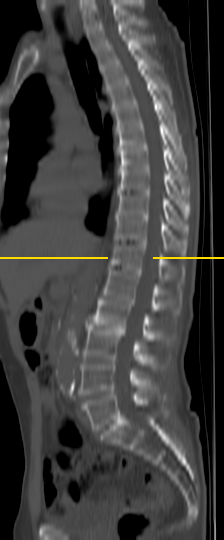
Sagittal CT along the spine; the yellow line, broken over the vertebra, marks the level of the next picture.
The line runs through the body of T12.
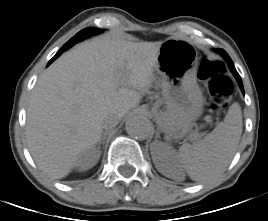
CT, axial slice, soft-tissue window.
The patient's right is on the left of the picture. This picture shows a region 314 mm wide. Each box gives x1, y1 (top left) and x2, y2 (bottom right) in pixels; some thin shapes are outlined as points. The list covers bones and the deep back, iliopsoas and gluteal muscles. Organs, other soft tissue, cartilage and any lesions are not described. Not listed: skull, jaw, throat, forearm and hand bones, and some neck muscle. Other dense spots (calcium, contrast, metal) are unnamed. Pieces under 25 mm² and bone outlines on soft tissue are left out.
[{"structure": "T12 vertebra", "location": "x1=105 y1=137 x2=147 y2=186"}, {"structure": "left 7th rib", "location": "x1=235 y1=64 x2=243 y2=77"}, {"structure": "left 8th rib", "location": "x1=245 y1=95 x2=250 y2=105"}, {"structure": "left 9th rib", "location": "x1=246 y1=120 x2=251 y2=131"}, {"structure": "left 10th rib", "location": "x1=230 y1=154 x2=239 y2=168"}, {"structure": "left 11th rib", "location": "x1=184 y1=186 x2=201 y2=192"}, {"structure": "left 12th rib", "location": "x1=147 y1=166 x2=151 y2=174"}, {"structure": "right 7th rib", "location": "x1=47 y1=48 x2=57 y2=59"}, {"structure": "right 8th rib", "location": "x1=28 y1=76 x2=35 y2=89"}, {"structure": "right 9th rib", "location": "x1=20 y1=110 x2=24 y2=125"}, {"structure": "right 10th rib", "location": "x1=24 y1=150 x2=34 y2=166"}, {"structure": "right 11th rib", "location": "x1=56 y1=183 x2=70 y2=190"}, {"structure": "right 12th rib", "location": "x1=100 y1=165 x2=108 y2=179"}, {"structure": "left deep back muscles", "location": "x1=132 y1=183 x2=177 y2=203"}, {"structure": "right deep back muscles", "location": "x1=75 y1=184 x2=123 y2=201"}]